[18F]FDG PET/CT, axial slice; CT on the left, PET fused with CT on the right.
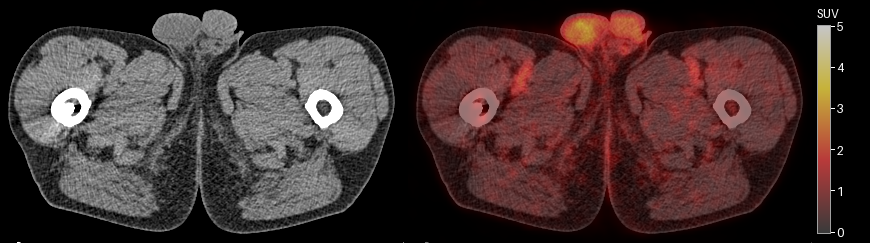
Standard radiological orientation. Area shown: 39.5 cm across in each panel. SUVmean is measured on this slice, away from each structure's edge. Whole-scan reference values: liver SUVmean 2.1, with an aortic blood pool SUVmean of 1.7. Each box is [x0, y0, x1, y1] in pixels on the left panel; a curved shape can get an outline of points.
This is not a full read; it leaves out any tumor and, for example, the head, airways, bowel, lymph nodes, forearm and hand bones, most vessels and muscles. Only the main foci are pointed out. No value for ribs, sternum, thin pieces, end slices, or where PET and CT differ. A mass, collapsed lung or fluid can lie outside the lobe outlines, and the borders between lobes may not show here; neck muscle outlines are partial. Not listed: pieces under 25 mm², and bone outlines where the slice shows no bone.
Upper thighs.
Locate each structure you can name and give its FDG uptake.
The left gluteus maximus is at [248, 152, 334, 216], SUVmean 0.6. Right gluteus maximus, [63, 151, 151, 213], SUVmean 0.7. Left femur [305, 89, 342, 128]: SUVmean 0.7. Right femur [51, 87, 89, 126]: SUVmean 0.8.